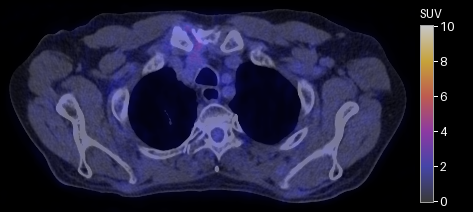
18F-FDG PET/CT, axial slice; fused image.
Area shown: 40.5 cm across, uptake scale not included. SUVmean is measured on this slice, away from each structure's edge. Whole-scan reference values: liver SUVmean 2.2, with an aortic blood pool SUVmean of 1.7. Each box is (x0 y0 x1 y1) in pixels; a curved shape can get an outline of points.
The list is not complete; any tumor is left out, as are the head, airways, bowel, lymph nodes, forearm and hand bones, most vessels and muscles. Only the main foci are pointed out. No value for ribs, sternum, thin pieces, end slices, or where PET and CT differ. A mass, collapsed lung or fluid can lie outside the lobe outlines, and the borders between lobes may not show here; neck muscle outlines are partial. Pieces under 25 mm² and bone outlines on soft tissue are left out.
Level of the thoracic inlet.
The upper lobe of the left lung is at (230 65 298 143), mean SUV 0.5, well below the liver. The upper lobe of the right lung is at (130 70 195 149), mean SUV 0.5, well below the liver. Left paraspinal muscles (222 148 255 172): mean SUV 1.0. The right paraspinal muscles are at (182 150 213 172), mean SUV 1.0. Left clavicle, (220 29 246 52), mean SUV 1.0. The right clavicle is at (166 26 193 50), mean SUV 1.5. The left scapula is at outline 346,101 356,103 358,109 346,121 337,150 340,175 330,177 333,160 327,153 313,157 290,175 302,160 321,148 333,135 335,114, mean SUV 0.7. The right scapula is at outline 67,93 75,95 87,132 127,168 92,145 84,153 90,175 85,176 78,170 73,125 56,110 58,100, mean SUV 0.6. The sternum is at (192 29 220 43). Vertebrae (parts of two levels), (197 104 232 126) and (187 124 243 158), mean SUV 1.1. The right ribs are at (142 54 163 73) and (113 88 129 121) and outline 196,123 199,126 198,133 181,152 166,158 154,158 139,149 153,148 164,151 176,148 190,135. The left ribs are at (251 51 273 66) and (297 81 313 113) and (233 115 242 131) and (280 128 306 149).